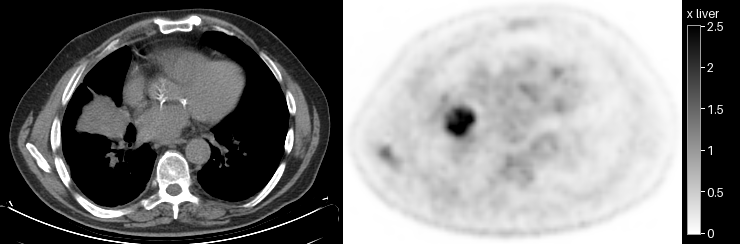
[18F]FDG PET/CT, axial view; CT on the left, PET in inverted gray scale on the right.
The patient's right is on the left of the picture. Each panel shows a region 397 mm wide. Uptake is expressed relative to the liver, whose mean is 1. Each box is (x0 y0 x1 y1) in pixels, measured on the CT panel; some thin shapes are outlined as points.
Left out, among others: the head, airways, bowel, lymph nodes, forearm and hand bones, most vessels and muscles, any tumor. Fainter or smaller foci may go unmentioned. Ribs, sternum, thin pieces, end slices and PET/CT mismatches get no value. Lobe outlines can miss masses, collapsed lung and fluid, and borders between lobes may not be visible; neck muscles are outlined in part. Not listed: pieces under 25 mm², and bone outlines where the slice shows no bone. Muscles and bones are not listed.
The slice passes through the chest.
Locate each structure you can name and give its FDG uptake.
The left lower lobe is at (198 98 288 201), mean uptake 0.3 times the liver's. The right lower lobe is at (62 129 155 206), mean uptake 0.5 times the liver's. The right middle lobe is at outline 125,46 129,50 129,62 120,84 120,100 117,97 112,100 103,92 93,95 79,109 76,128 62,135 65,111 85,75 112,52, mean uptake 0.4 times the liver's. Left upper lobe, outline 214,31 237,38 254,51 274,75 282,92 282,99 261,106 241,121 226,122 239,108 248,85 249,74 245,64 208,44 206,32, mean uptake 0.2 times the liver's. The right upper lobe is at (62 132 69 138). Myocardium, (179 60 244 121), mean uptake 0.6 times the liver's. The left atrium is at (137 104 190 140), mean uptake 0.7 times the liver's. Right atrium, (122 66 146 105), mean uptake 0.7 times the liver's. Left ventricle (176 71 230 110): mean uptake 0.6 times the liver's. The right ventricle is at (153 48 208 81), mean uptake 0.6 times the liver's. The aorta is at (185 138 210 164) and (148 79 165 97), mean uptake 0.8 times the liver's.
Focal uptake in the chest, right of the midline, at (102 107 132 137): peak above 2.5 times the liver's mean, the top of the scale.